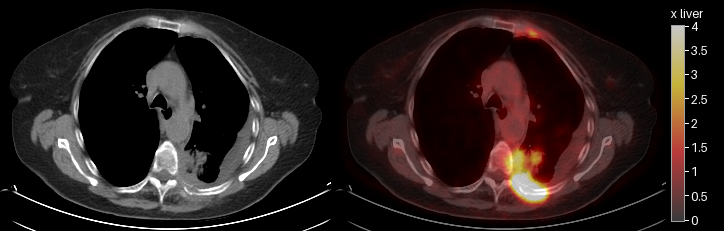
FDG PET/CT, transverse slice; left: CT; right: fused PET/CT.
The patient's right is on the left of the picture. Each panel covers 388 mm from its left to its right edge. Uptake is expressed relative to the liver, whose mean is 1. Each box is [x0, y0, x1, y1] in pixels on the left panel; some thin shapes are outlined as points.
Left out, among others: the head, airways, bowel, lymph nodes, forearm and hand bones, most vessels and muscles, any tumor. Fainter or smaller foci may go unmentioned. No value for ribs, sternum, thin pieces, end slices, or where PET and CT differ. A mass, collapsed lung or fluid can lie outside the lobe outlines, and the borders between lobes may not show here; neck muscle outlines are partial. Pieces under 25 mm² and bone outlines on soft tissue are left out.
The slice passes through the chest.
Outlined structures:
Left lower lobe: [185, 131, 229, 182]
Right lower lobe: [81, 115, 158, 185]; mean uptake 0.2 times the liver's
Left upper lobe: [175, 37, 247, 148]; mean uptake 0.3 times the liver's
Right upper lobe: [79, 28, 176, 119]; mean uptake 0.2 times the liver's
Aorta: [157, 61, 185, 95] and [166, 115, 190, 142]; mean uptake 0.8 times the liver's
Left deep back muscles: [167, 188, 187, 203]
Right deep back muscles: [142, 186, 157, 199]
Left scapula: [238, 136, 276, 180]
Right scapula: outline 59,139 67,140 69,149 77,164 83,172 96,180 96,184 93,184 77,168 69,152 59,146
Sternum: [157, 20, 181, 31]
Vertebrae (parts of three levels): [158, 142, 174, 153] and [153, 151, 177, 173] and [152, 178, 159, 183] and [166, 180, 175, 185] and [153, 183, 170, 201]
Right ribs: [86, 32, 119, 74] and [74, 98, 78, 117] and [76, 131, 83, 147] and [86, 160, 97, 175] and [119, 174, 151, 192]
Left ribs: [221, 50, 244, 82] and [251, 98, 258, 109] and [253, 120, 258, 135] and [243, 145, 253, 163] and [184, 182, 229, 194]
An area of increased uptake lies in the chest, left of the midline, next to the left lower lobe and the spine, covering [170, 145, 215, 204]; peak over 4 x liver, where the scale ends. Focal uptake in the chest, left of the midline, next to the left upper lobe, at [191, 29, 204, 38]: peak uptake 2.4 times the liver's mean.